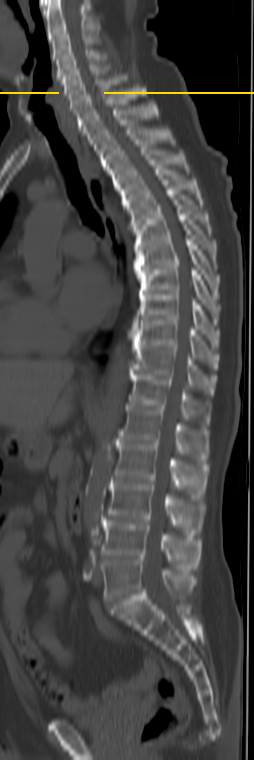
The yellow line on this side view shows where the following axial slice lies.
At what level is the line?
Level: C6.
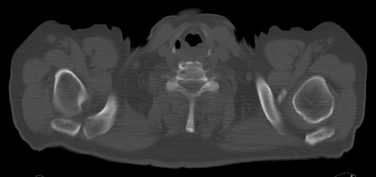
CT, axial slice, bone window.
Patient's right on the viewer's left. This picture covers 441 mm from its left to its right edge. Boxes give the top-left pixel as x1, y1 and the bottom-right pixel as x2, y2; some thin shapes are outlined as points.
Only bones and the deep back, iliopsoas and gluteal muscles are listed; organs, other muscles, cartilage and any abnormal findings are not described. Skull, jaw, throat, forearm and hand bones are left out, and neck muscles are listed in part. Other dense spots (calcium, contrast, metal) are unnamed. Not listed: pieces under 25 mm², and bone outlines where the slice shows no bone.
Part of C5: x1=184 y1=62 x2=199 y2=65. C6 vertebra: x1=165 y1=64 x2=218 y2=92. Part of C7 at x1=186 y1=102 x2=193 y2=132 and x1=173 y1=82 x2=182 y2=89. Left clavicle at x1=258 y1=79 x2=283 y2=132. Right clavicle at x1=83 y1=96 x2=116 y2=137. The left humerus is at x1=292 y1=75 x2=333 y2=124. The right humerus is at x1=54 y1=68 x2=87 y2=116. Left scapula at x1=306 y1=125 x2=333 y2=143. Right scapula: x1=52 y1=115 x2=80 y2=134. Left deep back muscles (part) at x1=198 y1=95 x2=220 y2=126. Right deep back muscles (part) at x1=160 y1=96 x2=184 y2=126.